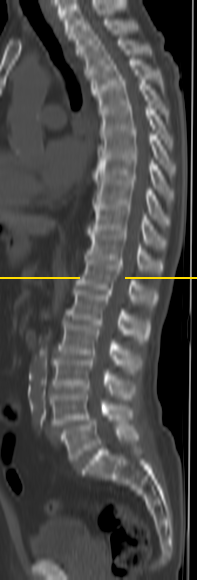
The yellow line on this side view shows where the following axial slice lies.
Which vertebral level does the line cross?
Level: T12.
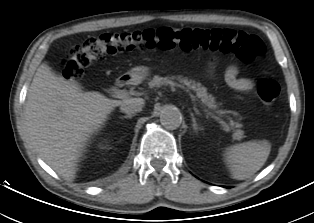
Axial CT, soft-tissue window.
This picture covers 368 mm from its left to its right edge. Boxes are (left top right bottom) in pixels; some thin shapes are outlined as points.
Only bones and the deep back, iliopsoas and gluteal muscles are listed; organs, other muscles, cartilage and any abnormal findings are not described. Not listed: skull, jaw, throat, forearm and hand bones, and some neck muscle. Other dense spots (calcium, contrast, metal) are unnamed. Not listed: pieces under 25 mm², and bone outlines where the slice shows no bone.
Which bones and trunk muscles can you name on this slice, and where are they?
| Structure | Location |
|---|---|
| T12 vertebra | (139 130 178 184) |
| left 8th rib | (280 58 286 66) |
| left 9th rib | (290 94 295 111) |
| left 10th rib | (255 165 273 180) |
| left 11th rib | (209 187 226 193) |
| left 12th rib | (177 156 181 165) |
| right 9th rib | (20 85 26 101) |
| right 10th rib | (38 159 56 177) |
| right 11th rib | (86 187 100 193) |
| right 12th rib | (133 157 140 168) |
| left deep back muscles | (164 179 211 201) |
| right deep back muscles | (106 178 154 201) |